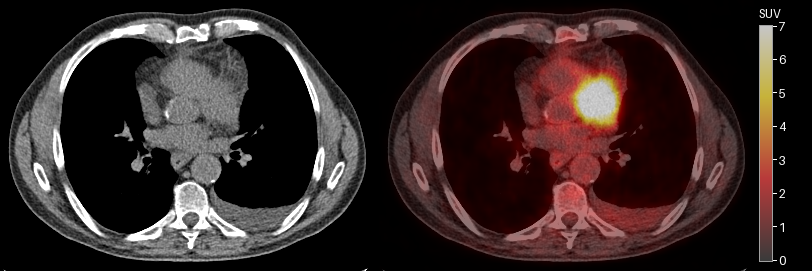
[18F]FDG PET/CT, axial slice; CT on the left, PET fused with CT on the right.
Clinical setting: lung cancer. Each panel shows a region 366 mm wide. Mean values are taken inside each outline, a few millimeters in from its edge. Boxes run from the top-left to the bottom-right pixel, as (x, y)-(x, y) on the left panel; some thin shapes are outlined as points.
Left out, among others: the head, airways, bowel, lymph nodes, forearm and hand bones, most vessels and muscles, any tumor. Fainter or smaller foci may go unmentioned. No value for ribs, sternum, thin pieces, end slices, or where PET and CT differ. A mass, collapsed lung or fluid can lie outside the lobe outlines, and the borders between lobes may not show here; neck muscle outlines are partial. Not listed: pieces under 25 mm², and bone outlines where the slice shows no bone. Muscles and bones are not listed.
Thoracic level.
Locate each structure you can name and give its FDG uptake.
The left lower lobe is at (216, 133)-(319, 206), SUVmean about 0.6. The right lower lobe is at (62, 149)-(178, 231), SUVmean about 0.5. Right middle lobe, (58, 37)-(161, 161), SUVmean about 0.5. Left upper lobe (229, 33)-(315, 148): SUVmean about 0.5. Right upper lobe at (91, 41)-(115, 52). Myocardium, (195, 75)-(239, 122), over SUV 7, where the scale ends. Left atrium, (161, 122)-(209, 150), SUVmean about 1.7. The right atrium is at (135, 83)-(159, 117), SUVmean about 1.0. Right ventricle (158, 57)-(212, 96): SUVmean about 1.9. The aorta is at (191, 153)-(223, 181) and (166, 99)-(190, 123), SUVmean about 1.6.